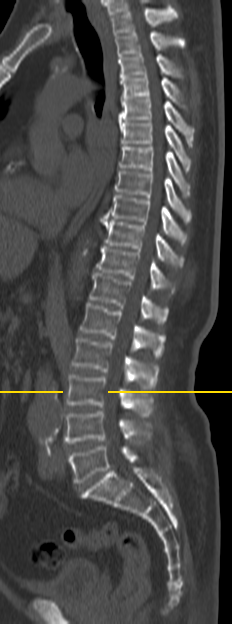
The yellow line on this side view shows where the following axial slice lies.
The line crosses the L3 vertebral body.
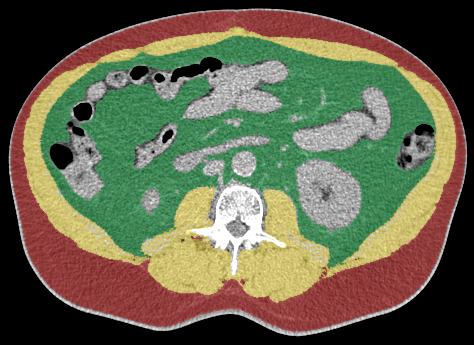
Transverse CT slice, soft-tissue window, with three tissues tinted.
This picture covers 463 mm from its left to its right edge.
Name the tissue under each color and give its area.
Red: subcutaneous fat, 284 cm²
Yellow: skeletal muscle, 240 cm²
Green: visceral fat, 367 cm²